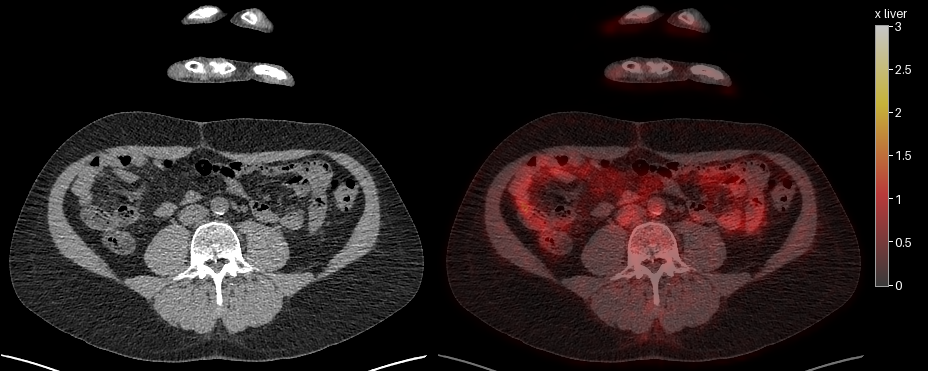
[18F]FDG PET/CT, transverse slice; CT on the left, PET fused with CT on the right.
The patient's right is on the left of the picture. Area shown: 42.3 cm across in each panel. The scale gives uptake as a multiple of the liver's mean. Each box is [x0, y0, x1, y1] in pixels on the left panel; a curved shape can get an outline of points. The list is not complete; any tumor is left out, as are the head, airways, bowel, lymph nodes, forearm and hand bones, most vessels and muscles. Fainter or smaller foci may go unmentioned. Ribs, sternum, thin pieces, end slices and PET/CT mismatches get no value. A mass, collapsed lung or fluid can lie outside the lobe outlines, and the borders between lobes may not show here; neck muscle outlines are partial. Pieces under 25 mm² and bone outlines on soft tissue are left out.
The slice passes through the abdomen.
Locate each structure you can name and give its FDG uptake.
| Structure | Location | Uptake |
|---|---|---|
| aorta | [211, 196, 229, 213] | mean uptake 0.8 times the liver's |
| inferior vena cava | [179, 204, 207, 224] | mean uptake 0.8 times the liver's |
| left deep back muscles | [226, 275, 280, 328] | mean uptake 0.3 times the liver's |
| right deep back muscles | [155, 283, 214, 330] | mean uptake 0.3 times the liver's |
| left psoas | [241, 221, 286, 268] | mean uptake 0.3 times the liver's |
| right psoas | [147, 225, 189, 271] | mean uptake 0.3 times the liver's |
| vertebra | outline 207,223 228,225 237,237 243,260 258,269 238,271 235,276 229,271 222,274 220,304 215,278 211,274 175,279 190,267 193,235 199,226 | mean uptake 0.6 times the liver's |